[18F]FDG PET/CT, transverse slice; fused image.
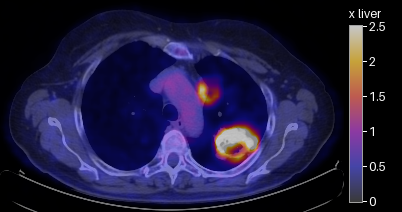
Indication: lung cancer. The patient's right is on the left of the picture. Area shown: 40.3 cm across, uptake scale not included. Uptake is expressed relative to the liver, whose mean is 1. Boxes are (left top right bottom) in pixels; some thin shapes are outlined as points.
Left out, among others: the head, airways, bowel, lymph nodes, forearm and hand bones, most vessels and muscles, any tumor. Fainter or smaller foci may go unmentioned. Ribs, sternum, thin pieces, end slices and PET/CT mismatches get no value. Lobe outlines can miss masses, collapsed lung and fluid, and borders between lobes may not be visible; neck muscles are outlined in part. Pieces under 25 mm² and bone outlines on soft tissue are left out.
The slice passes through the chest.
Outlined structures:
- Lower lobe of the left lung: (190 146 232 170)
- Upper lobe of the left lung: (189 58 266 157); about 0.3 x liver
- Upper lobe of the right lung: (83 42 173 170); about 0.2 x liver
- Aorta: (167 74 202 134); about 0.8 x liver
- Left paraspinal muscles: (177 173 201 187); about 0.3 x liver
- Right paraspinal muscles: (139 173 169 188); about 0.4 x liver
- Left scapula: outline 291,123 295,123 297,127 288,131 285,135 283,147 267,163 268,171 259,173 247,181 250,173 259,168 280,149 285,130
- Right scapula: outline 49,118 55,118 59,122 65,143 85,163 97,170 97,177 93,171 79,167 78,157 64,144 59,128 50,124
- Sternum: (165 42 191 59)
- Vertebrae (parts of two levels): (164 130 186 153) and outline 163,140 170,146 171,151 165,161 171,168 178,164 178,153 181,153 185,163 199,175 195,176 180,169 162,170 146,176 147,170 161,161 and (168 171 177 182)
- Right ribs: (82 61 97 83) and (75 109 83 135) and outline 158,151 160,158 144,173 134,175 107,173 93,160 96,158 110,167 129,172 148,164
- Left ribs: (218 52 234 62) and (261 85 271 103) and (267 116 274 135) and outline 258,149 260,151 255,160 232,176 204,177 185,159 188,150 192,159 200,166 209,171 225,172 241,164
There is a focus of increased uptake in the left lung field, in or next to the upper lobe of the left lung (peak above the display maximum of 2.5 x liver), at (215 125 259 162). There is a focus of increased uptake in the left lung field, in or next to the upper lobe of the left lung (up to 2.4 x liver), at (197 82 218 103).